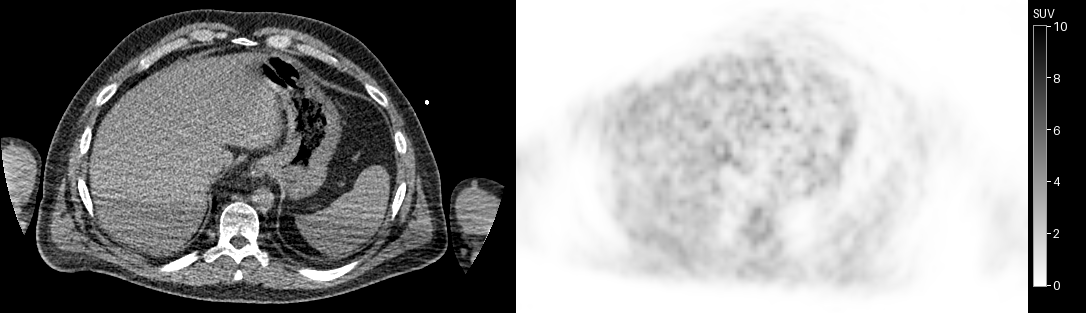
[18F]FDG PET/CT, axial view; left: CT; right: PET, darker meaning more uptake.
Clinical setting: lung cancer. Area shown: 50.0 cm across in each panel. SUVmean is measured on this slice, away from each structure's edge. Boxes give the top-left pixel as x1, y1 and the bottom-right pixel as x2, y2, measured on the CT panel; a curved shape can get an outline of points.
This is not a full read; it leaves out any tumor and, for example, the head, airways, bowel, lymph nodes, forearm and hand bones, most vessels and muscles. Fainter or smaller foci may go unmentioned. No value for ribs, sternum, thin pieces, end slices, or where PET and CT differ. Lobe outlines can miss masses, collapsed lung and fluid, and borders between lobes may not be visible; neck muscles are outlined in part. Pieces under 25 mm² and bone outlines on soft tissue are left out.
The slice passes through the abdomen.
Anatomy and uptake:
Liver: x1=89 y1=52 x2=280 y2=254; SUVmean 2.0
Spleen: x1=295 y1=166 x2=390 y2=256; SUVmean 1.1
Stomach: x1=257 y1=53 x2=339 y2=199; SUVmean 1.7
Aorta: x1=251 y1=187 x2=273 y2=209; SUVmean 1.5
Inferior vena cava: x1=208 y1=158 x2=223 y2=175
Left deep back muscles: x1=243 y1=260 x2=296 y2=286; SUVmean 1.5
Right deep back muscles: x1=183 y1=257 x2=233 y2=282; SUVmean 1.5
Vertebrae (parts of two levels): x1=204 y1=203 x2=267 y2=265 and x1=235 y1=270 x2=240 y2=279; SUVmean 2.4
Right ribs: x1=97 y1=84 x2=116 y2=103 and x1=81 y1=127 x2=90 y2=152 and x1=78 y1=180 x2=91 y2=212 and x1=161 y1=255 x2=194 y2=269
Left ribs: x1=366 y1=84 x2=387 y2=105 and x1=395 y1=132 x2=405 y2=151 and x1=394 y1=183 x2=405 y2=216 and x1=303 y1=263 x2=356 y2=279